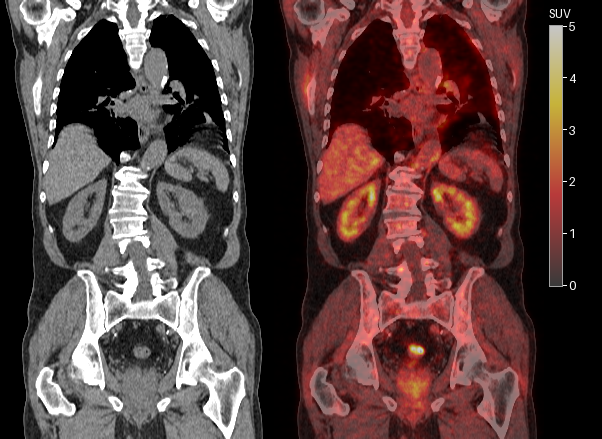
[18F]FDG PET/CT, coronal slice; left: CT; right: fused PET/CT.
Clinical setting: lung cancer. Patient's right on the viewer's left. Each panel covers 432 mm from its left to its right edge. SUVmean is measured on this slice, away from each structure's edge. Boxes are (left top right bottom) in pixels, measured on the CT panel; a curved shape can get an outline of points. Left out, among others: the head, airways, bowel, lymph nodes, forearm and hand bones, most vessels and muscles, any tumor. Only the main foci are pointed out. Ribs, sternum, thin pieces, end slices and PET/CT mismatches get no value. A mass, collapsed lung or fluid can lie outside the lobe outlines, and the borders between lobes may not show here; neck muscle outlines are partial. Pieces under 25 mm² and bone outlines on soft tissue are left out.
The plane lies in the back part of the trunk.
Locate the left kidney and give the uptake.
At (156 180 207 237); SUVmean about 2.4, above the liver.
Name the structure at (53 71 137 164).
Right lower lobe, SUVmean about 0.6, well below the liver.
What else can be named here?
Left ilium and acetabulum: (175 266 210 389); SUVmean about 1.1
Right femur: (35 368 74 415) and (71 358 88 378); SUVmean about 0.5
Vertebrae (parts of 14 levels): (119 0 129 5) and (135 0 147 5) and (107 0 127 14) and (137 0 156 12) and (118 13 146 33) and (125 34 146 48) and (126 49 144 63) and (130 64 139 70) and (119 152 127 158) and (122 156 129 160) and (116 167 139 173) and (114 173 147 192) and (109 191 146 213) and (111 218 146 237) and (137 236 149 247) and (119 238 127 252) and (147 257 164 269) and (114 261 136 277) and (150 272 176 290) and (118 274 137 292); SUVmean about 1.5
Right scapula: (36 6 74 46) and (32 73 41 113); SUVmean about 1.0
Left gluteus minimus: outline 201,323 205,326 209,339 219,347 225,356 225,365 218,363 210,347 206,344 199,329; SUVmean about 1.2
Sacrum: (104 289 179 329); SUVmean about 1.3
Liver: (45 137 110 203); SUVmean about 2.0
Right clavicle: (66 0 80 8); SUVmean about 0.5
Aorta: (144 49 167 89) and (140 139 166 170); SUVmean about 1.4, below the liver
Right upper lobe: (60 21 129 89); SUVmean about 0.4, well below the liver
Left ribs: (158 0 165 5) and (149 11 160 20) and (181 19 195 29) and (145 30 149 37) and (198 39 207 48) and (211 60 217 70) and (216 77 221 87) and (221 94 225 104) and (224 111 229 121) and (226 129 230 142) and (230 154 234 166) and (233 191 237 200) and (224 227 227 234)
Left humerus: (208 0 236 10); SUVmean about 0.3
Left lower lobe: (163 90 227 151) and (186 90 193 102) and (175 94 183 104) and (169 75 174 80); SUVmean about 0.5, well below the liver
Left gluteus medius: (200 278 249 363); SUVmean about 0.8
Right psoas: (95 219 114 267); SUVmean about 0.9
Right gluteus maximus: (32 336 38 354)
Spleen: (164 146 228 190); SUVmean about 1.3, below the liver
Right ribs: (102 4 105 7) and (106 17 115 22) and (78 26 91 38) and (119 30 124 40) and (65 51 71 59) and (57 69 63 80) and (53 88 58 98) and (51 103 55 113) and (49 120 55 130) and (48 135 53 147) and (43 161 48 173) and (40 191 44 200) and (49 225 52 230)
Right kidney: (62 178 106 241); SUVmean about 2.4, above the liver
Left femur: (188 358 244 438); SUVmean about 0.5
Pancreas: (198 174 207 181)
Right gluteus medius: (37 276 85 367); SUVmean about 0.7
Left inferior pubic (ischiopubic) ramus: (157 398 170 410); SUVmean about 1.0
Left scapula: (206 0 226 22) and (189 0 198 8); SUVmean about 0.9
Left upper lobe: (149 15 218 95); SUVmean about 0.8, below the liver
Right inferior pubic (ischiopubic) ramus and ischium: (107 396 121 410); SUVmean about 0.9
Right ilium and acetabulum: (72 270 105 389); SUVmean about 1.1
Right gluteus minimus: outline 79,319 83,321 80,339 66,363 56,365 71,339; SUVmean about 1.3
Right humerus: (20 0 50 25); SUVmean about 0.4
Left atrium: (128 99 151 117)
Left psoas: (148 212 174 264); SUVmean about 0.7
On PET there is increased uptake at (162 195 165 198), in or next to the left kidney (peak SUV 4.2 in this picture). Increased uptake in or close to the right kidney lies at (95 191 99 200); peak over SUV 5, where the scale ends.
There is increased uptake outside the named organs at (137 347 148 352) (peak over SUV 5, where the scale ends).